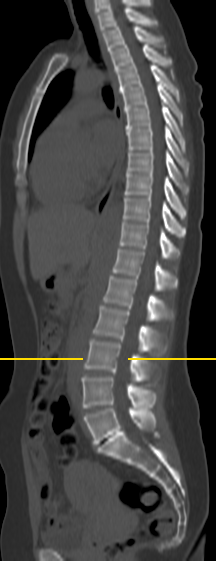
The yellow line on this side view shows where the following axial slice lies.
The slice is at L3.
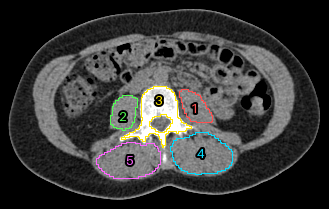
CT, axial slice, soft-tissue window.
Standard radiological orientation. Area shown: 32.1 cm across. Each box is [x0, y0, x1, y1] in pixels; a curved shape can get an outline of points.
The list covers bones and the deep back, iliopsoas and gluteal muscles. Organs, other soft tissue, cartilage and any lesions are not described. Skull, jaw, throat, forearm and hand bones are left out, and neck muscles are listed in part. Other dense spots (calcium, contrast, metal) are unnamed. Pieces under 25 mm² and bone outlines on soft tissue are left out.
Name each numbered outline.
1: left psoas muscle
2: right psoas muscle
3: L3
4: left paraspinal muscles
5: right paraspinal muscles